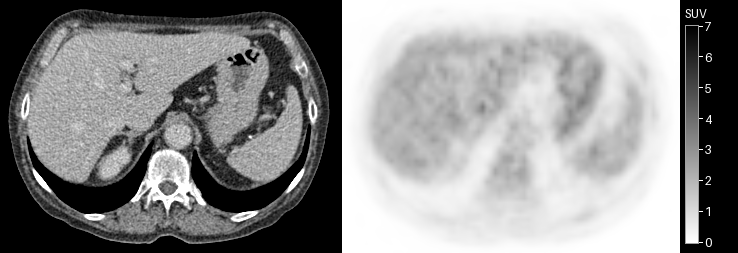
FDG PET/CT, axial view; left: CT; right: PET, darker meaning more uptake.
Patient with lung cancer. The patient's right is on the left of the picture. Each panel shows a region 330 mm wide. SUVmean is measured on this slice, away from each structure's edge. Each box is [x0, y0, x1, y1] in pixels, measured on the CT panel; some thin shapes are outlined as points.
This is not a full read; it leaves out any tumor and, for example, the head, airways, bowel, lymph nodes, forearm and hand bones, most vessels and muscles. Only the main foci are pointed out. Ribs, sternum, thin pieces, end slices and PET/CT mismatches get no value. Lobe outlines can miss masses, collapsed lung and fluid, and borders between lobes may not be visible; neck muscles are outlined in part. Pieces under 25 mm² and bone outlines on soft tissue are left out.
Lower chest and upper abdomen.
Right adrenal gland at [118, 131, 141, 142]. Right kidney: [97, 145, 131, 178]. Liver, [28, 31, 250, 183], SUVmean about 2.0. Left lower lobe, outline 308,134 302,166 284,190 264,206 247,210 222,209 209,203 195,183 192,175 194,154 218,187 234,193 265,187 284,176 299,161, SUVmean about 0.5, well below the liver. The right lower lobe is at outline 148,148 150,153 136,192 119,206 99,212 83,212 63,201 38,172 29,153 29,150 33,151 37,161 61,182 97,190 122,182, SUVmean about 0.4, well below the liver. The spleen is at [228, 85, 302, 181], SUVmean about 1.9, similar to the liver. Stomach [208, 47, 268, 142]: SUVmean about 2.4, above the liver. Aorta, [165, 123, 191, 147], SUVmean about 1.5, below the liver. Inferior vena cava [126, 114, 153, 132]: SUVmean about 1.7, similar to the liver. Portal and splenic vein at [118, 77, 131, 93] and [118, 59, 133, 72]. Left deep back muscles [172, 207, 228, 232]: SUVmean about 0.7. Right deep back muscles, [109, 205, 162, 230], SUVmean about 0.8. The vertebra is at [146, 150, 189, 212], SUVmean about 2.0. Right ribs at [21, 93, 28, 116] and [32, 168, 50, 190] and [131, 181, 148, 201] and [85, 214, 102, 219]. The left ribs are at [295, 62, 307, 73] and [309, 99, 316, 121] and [288, 168, 304, 190] and [189, 184, 205, 204] and [231, 211, 258, 221].